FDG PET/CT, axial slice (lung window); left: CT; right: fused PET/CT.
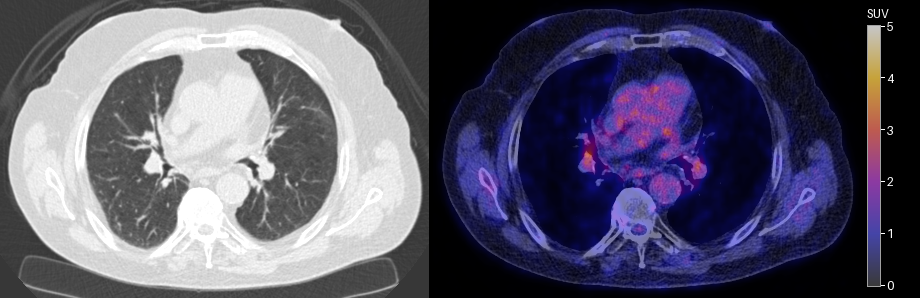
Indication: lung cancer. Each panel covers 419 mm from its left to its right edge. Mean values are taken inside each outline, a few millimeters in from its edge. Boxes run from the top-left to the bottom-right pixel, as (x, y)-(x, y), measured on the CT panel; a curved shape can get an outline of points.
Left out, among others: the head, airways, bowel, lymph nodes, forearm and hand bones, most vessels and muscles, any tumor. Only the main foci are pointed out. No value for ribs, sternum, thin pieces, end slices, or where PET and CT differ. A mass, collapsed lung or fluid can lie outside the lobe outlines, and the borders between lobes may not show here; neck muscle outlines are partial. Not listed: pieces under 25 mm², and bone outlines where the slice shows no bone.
The slice passes through the chest.
Structures:
- Left lower lobe: (235, 152)-(337, 241); SUVmean 0.4
- Right lower lobe: (87, 160)-(189, 248); SUVmean 0.4
- Right middle lobe: (86, 65)-(172, 164); SUVmean 0.4
- Left upper lobe: (238, 49)-(337, 164); SUVmean 0.4
- Right upper lobe: (141, 55)-(182, 90)
- Aorta: (178, 83)-(215, 121) and (216, 172)-(248, 204); SUVmean 1.7
- Pulmonary artery: outline (227, 77) (245, 78) (254, 83) (255, 94) (245, 117) (206, 147) (172, 156) (170, 152) (185, 143) (218, 110) (219, 85) and (263, 166)-(272, 177); SUVmean 1.8
- Left deep back muscles: (213, 246)-(252, 265); SUVmean 0.7
- Right deep back muscles: (172, 245)-(203, 267); SUVmean 0.7
- Left scapula: outline (372, 188) (381, 191) (379, 199) (366, 205) (351, 222) (327, 234) (332, 228) (343, 225) (355, 215) (364, 204)
- Right scapula: outline (47, 168) (52, 169) (57, 175) (63, 188) (64, 203) (73, 218) (65, 210) (59, 194) (48, 183) (45, 174); SUVmean 1.5
- Sternum: (196, 33)-(232, 48)
- Vertebrae (parts of two levels): (183, 192)-(228, 241) and (204, 240)-(212, 267) and (224, 240)-(232, 248) and (178, 242)-(188, 250)
- Right ribs: (76, 117)-(88, 171) and outline (87, 211) (91, 212) (111, 234) (112, 241) (118, 250) (110, 247) (99, 236) (90, 222) and outline (179, 218) (187, 222) (188, 232) (168, 253) (149, 257) (175, 233)
- Left ribs: (288, 50)-(317, 79) and (340, 145)-(348, 190) and (293, 217)-(326, 247) and (226, 221)-(258, 250)